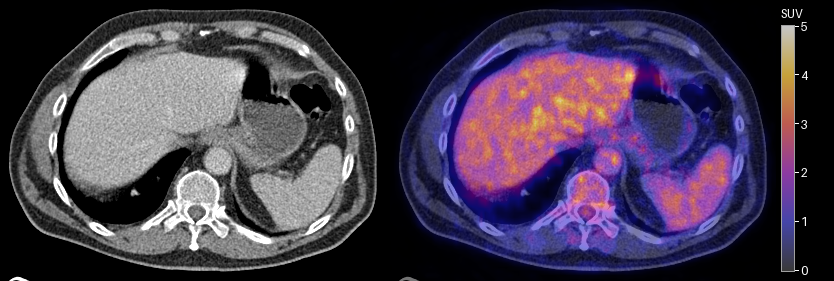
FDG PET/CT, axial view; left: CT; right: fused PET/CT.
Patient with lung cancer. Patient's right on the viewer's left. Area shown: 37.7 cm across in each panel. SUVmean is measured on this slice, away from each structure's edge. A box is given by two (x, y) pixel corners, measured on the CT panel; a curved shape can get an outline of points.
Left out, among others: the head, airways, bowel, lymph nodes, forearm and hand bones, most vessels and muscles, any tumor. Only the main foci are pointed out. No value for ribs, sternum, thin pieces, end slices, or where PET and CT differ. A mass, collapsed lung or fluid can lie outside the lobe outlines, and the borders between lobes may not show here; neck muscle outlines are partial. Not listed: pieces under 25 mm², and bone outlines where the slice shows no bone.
Level of the lung bases and upper abdomen.
On this slice:
- Liver: (64, 53)-(247, 187); mean SUV 2.7
- Lower lobe of the left lung: (240, 214)-(253, 226)
- Lower lobe of the right lung: outline (181, 150) (188, 151) (187, 156) (174, 171) (162, 201) (147, 216) (131, 223) (106, 223) (84, 212) (61, 179) (62, 170) (65, 181) (83, 196) (95, 200) (114, 199) (134, 191) (163, 162) (161, 160) and (58, 87)-(83, 147); mean SUV 0.6
- Middle lobe of the right lung: outline (118, 51) (123, 51) (123, 53) (111, 66) (101, 70) (83, 86) (80, 86) (87, 74) (91, 73) (107, 59) (110, 59)
- Spleen: (249, 145)-(340, 229); mean SUV 2.3
- Stomach with its contents: (218, 74)-(307, 167); mean SUV 0.8; in or next to it: SUV up to 4.2 here
- Aorta: (204, 148)-(231, 175); mean SUV 2.2
- IVC: (158, 133)-(177, 152); mean SUV 2.4
- Left paraspinal muscles: (200, 231)-(263, 256); mean SUV 0.8
- Right paraspinal muscles: (124, 227)-(190, 249); mean SUV 1.0
- Vertebrae (parts of two levels): (164, 171)-(228, 236) and (189, 225)-(199, 249); mean SUV 2.3
- Right ribs: (81, 45)-(113, 69) and (54, 94)-(65, 116) and (49, 133)-(56, 153) and (54, 179)-(70, 206) and (142, 202)-(175, 228) and (91, 224)-(113, 235)
- Left ribs: (335, 79)-(345, 96) and (346, 116)-(353, 132) and (343, 156)-(351, 181) and (217, 206)-(225, 218) and (303, 216)-(328, 235) and (232, 224)-(270, 243)